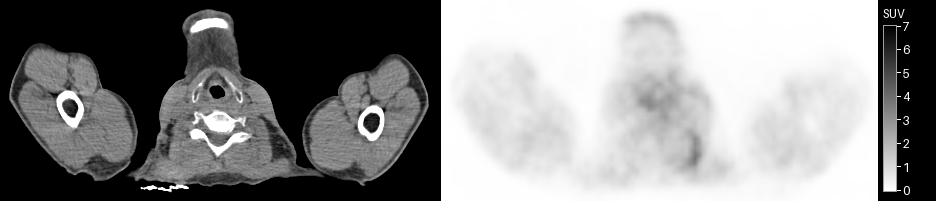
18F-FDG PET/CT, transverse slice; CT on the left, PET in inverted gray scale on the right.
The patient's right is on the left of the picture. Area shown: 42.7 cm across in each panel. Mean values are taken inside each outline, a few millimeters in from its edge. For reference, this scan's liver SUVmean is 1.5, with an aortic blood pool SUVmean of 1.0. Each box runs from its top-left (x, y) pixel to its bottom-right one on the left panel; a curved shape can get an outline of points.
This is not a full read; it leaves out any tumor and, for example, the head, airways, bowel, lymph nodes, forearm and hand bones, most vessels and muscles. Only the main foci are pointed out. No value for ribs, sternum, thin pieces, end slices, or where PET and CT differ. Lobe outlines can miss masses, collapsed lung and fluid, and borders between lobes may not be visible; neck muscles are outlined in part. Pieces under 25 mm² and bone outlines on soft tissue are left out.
Level of the lower cervical spine.
| Structure | Location | Uptake |
|---|---|---|
| left deep back muscles (part) | (224, 147) to (249, 170) | SUVmean about 1.7 |
| right deep back muscles (part) | (184, 146) to (209, 170) | SUVmean about 1.0 |
| left humerus | (358, 105) to (383, 140) | SUVmean about 0.4 |
| right humerus | (57, 90) to (82, 126) | SUVmean about 0.6 |
| cervical vertebrae (parts of two levels) | (192, 112) to (245, 131) and (190, 129) to (206, 139) and (209, 132) to (249, 154) | SUVmean about 2.1 |
Focal uptake at the level of the lower neck, left of the midline, next to the left deep back muscles, at (246, 134) to (259, 166): peak SUV 3.7 in this picture. There is a focus of increased uptake at the level of the lower neck, near the midline, next to the spine (peak SUV 3.3 in this picture), at (198, 93) to (232, 111).